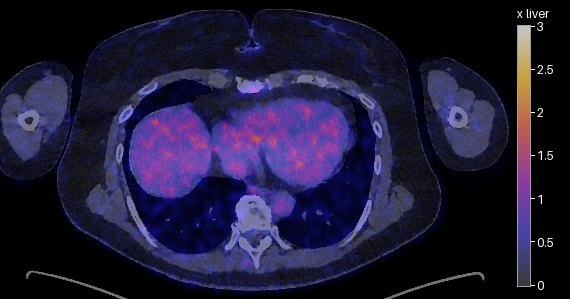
[18F]FDG PET/CT, axial slice; fused image.
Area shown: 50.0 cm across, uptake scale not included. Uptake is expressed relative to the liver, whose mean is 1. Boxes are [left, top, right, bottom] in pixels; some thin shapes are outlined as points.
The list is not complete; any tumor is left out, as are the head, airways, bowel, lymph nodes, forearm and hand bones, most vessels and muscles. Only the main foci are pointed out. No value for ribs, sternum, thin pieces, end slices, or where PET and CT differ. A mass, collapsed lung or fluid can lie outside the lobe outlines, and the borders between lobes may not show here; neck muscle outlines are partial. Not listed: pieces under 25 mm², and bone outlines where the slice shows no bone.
Level of the lung bases and upper abdomen.
The liver is at [129, 105, 211, 198], here 1.0 times the whole liver's mean. Left lower lobe [278, 142, 374, 247]: mean uptake 0.3 times the liver's. The right lower lobe is at outline 129,125 132,127 126,147 126,164 134,183 152,199 180,201 209,178 243,182 244,193 234,205 235,218 217,246 205,252 176,252 149,232 136,209 124,173 123,153, mean uptake 0.3 times the liver's. Right middle lobe outline 183,79 198,82 208,91 198,89 191,100 153,107 134,124 127,124 144,96: mean uptake 0.2 times the liver's. The left upper lobe is at outline 345,95 355,98 366,110 375,133 374,144 366,141 358,143 355,104. Myocardium, outline 318,102 330,103 344,112 350,125 348,147 325,178 314,184 291,184 269,165 264,146 298,111, mean uptake 0.9 times the liver's. Right atrium [212, 123, 257, 168]: mean uptake 0.9 times the liver's. Left ventricle [274, 109, 342, 175]: mean uptake 1.0 times the liver's. Right ventricle, [234, 97, 317, 147], mean uptake 0.9 times the liver's. Aorta [270, 191, 294, 216]: mean uptake 0.9 times the liver's. The inferior vena cava is at [221, 162, 248, 177]. Left deep back muscles, [261, 249, 311, 270], mean uptake 0.3 times the liver's. Right deep back muscles [212, 249, 251, 268]: mean uptake 0.4 times the liver's. Left humerus [450, 105, 467, 127]: mean uptake 0.3 times the liver's. Right humerus, [17, 110, 39, 130], mean uptake 0.2 times the liver's. Sternum at [237, 79, 263, 92]. Vertebrae (parts of two levels) at [235, 196, 270, 232] and [260, 236, 271, 242] and [238, 237, 248, 242] and [240, 243, 270, 267]. Right ribs: [140, 82, 157, 93] and [120, 106, 133, 122] and [117, 143, 122, 162] and [127, 196, 156, 245] and [226, 224, 238, 248]. Left ribs: [318, 79, 337, 87] and [358, 94, 373, 107] and [372, 122, 380, 136] and [374, 156, 380, 175] and [343, 200, 371, 244] and [271, 226, 288, 248].